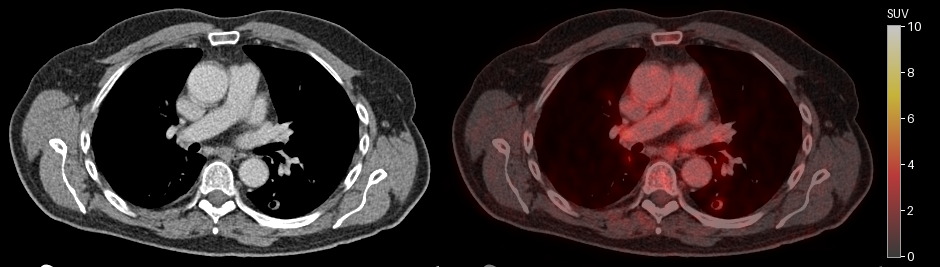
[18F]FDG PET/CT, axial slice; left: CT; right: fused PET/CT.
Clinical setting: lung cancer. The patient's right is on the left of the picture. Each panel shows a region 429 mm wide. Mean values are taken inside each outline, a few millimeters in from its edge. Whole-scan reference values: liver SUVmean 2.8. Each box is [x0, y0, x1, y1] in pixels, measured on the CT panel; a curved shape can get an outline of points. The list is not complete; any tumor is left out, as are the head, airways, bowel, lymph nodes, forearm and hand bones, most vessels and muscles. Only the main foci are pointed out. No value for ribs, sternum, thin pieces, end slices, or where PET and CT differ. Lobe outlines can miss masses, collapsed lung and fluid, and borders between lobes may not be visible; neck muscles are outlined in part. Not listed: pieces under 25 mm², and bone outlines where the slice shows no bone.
Thoracic level.
Outlined structures:
- Left lower lobe: [249, 154, 351, 217]; SUVmean 0.8, well below the liver
- Right lower lobe: [115, 150, 205, 206]; SUVmean 1.0, well below the liver
- Left upper lobe: [244, 46, 357, 154]; SUVmean 0.6, well below the liver
- Right upper lobe: [93, 49, 200, 189]; SUVmean 0.6, well below the liver
- Aorta: [187, 64, 226, 102] and [238, 157, 268, 186]; SUVmean 2.2, below the liver
- Pulmonary artery: outline 244,64 254,67 257,72 256,86 245,113 219,133 205,139 192,142 178,139 181,130 223,105 229,91 230,67; SUVmean 2.2, below the liver
- Left deep back muscles: [221, 214, 262, 236]; SUVmean 0.9
- Right deep back muscles: [170, 211, 209, 233]; SUVmean 1.3
- Left scapula: outline 378,169 383,170 386,175 369,186 362,207 334,227 341,217 360,205 369,177
- Right scapula: outline 54,138 61,140 66,146 64,174 84,211 81,210 64,181 62,156 50,144 50,140
- Sternum: [208, 31, 239, 44]
- Vertebrae (parts of three levels): [201, 161, 234, 194] and [223, 201, 232, 205] and [198, 203, 234, 222] and [213, 227, 217, 233]; SUVmean 2.4
- Right ribs: [93, 67, 123, 106] and [81, 132, 88, 153] and [86, 161, 97, 180] and [106, 190, 134, 216] and [188, 193, 199, 206]
- Left ribs: [312, 54, 342, 83] and [357, 104, 368, 123] and [360, 135, 368, 154] and [344, 164, 360, 189] and outline 237,192 246,205 270,218 296,220 319,214 303,225 262,224 237,205 234,199